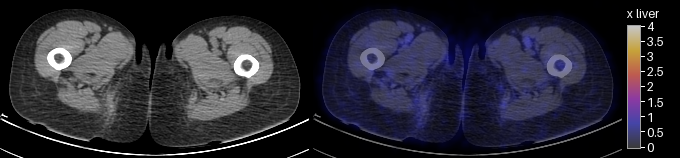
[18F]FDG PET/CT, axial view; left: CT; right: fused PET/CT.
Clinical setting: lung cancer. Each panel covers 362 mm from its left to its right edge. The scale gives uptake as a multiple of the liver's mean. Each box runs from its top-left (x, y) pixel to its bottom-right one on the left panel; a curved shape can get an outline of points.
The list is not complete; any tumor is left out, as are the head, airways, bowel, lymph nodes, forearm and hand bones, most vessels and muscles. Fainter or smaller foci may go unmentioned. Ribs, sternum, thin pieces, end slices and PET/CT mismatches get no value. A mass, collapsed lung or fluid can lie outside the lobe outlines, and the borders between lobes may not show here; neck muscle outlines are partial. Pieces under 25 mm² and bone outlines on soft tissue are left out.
Upper thighs.
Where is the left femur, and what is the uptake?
At (234, 54) to (258, 77); about 0.5 x liver.
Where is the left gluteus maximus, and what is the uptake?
At (191, 88) to (246, 119); about 0.2 x liver.
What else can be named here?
Right gluteus maximus: (59, 86) to (98, 110); about 0.3 x liver
Right femur: (47, 47) to (71, 69); about 0.4 x liver